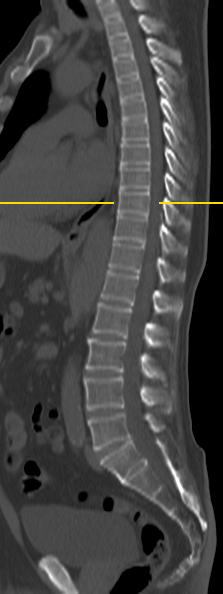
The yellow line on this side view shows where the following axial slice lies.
Level: T10.
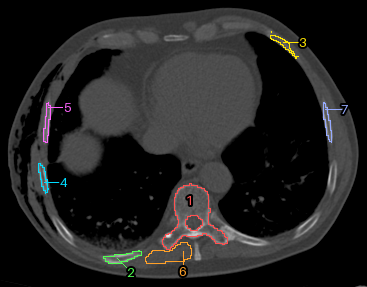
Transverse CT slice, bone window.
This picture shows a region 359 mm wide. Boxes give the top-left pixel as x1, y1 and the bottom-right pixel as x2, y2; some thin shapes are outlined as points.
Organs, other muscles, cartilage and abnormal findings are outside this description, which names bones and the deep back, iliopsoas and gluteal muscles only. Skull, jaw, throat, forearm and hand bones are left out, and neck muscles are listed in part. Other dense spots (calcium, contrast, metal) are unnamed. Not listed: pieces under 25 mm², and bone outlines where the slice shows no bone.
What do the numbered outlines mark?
1: T10
2: right rib 10
3: left rib 6
4: right rib 8
5: right rib 7
6: right paraspinal muscles
7: left rib 7
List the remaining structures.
Part of T9: x1=194 y1=242 x2=201 y2=259
Left rib 8: x1=328 y1=162 x2=336 y2=193
Left rib 9: x1=292 y1=214 x2=318 y2=238
Left rib 10: outline 213,213 220,222 233,230 267,243 248,244 231,239 220,224 212,220
Right rib 9: x1=52 y1=217 x2=74 y2=246
Sternum: x1=165 y1=35 x2=177 y2=40
Left paraspinal muscles: x1=202 y1=240 x2=251 y2=259